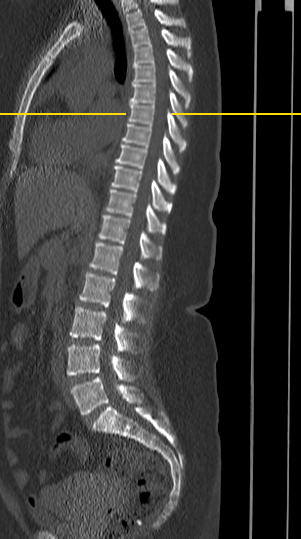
The yellow line on this side view shows where the following axial slice lies.
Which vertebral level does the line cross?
The line runs through the body of T7.
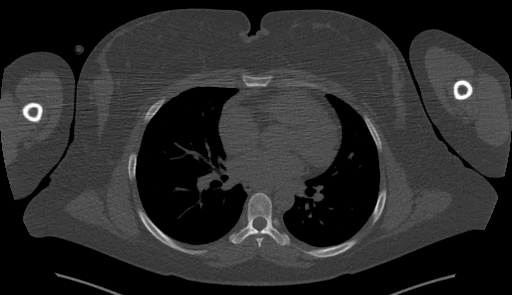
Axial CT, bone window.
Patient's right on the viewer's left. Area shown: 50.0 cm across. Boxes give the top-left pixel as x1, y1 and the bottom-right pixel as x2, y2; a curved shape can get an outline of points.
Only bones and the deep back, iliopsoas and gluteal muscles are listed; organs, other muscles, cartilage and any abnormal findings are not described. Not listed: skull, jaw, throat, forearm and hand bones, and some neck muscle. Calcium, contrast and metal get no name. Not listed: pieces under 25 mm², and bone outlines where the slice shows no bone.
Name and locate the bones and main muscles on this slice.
Anatomy:
Part of T6: x1=257 y1=237 x2=262 y2=246
T7 vertebra: outline 257,193 270,199 271,227 282,234 285,244 277,243 268,233 251,233 239,243 232,241 235,234 248,226 249,199
Sternum: x1=242 y1=75 x2=271 y2=86
Left humerus: x1=453 y1=79 x2=472 y2=100
Right humerus: x1=22 y1=102 x2=43 y2=122
Left deep back muscles: x1=263 y1=239 x2=294 y2=259
Right deep back muscles: x1=220 y1=237 x2=256 y2=258
Right ribs: x1=146 y1=97 x2=165 y2=118 and x1=127 y1=153 x2=136 y2=176 and outline 138,208 172,244 184,250 204,251 189,253 164,243 144,226 138,215 and x1=229 y1=233 x2=235 y2=241
Left ribs: x1=363 y1=114 x2=380 y2=147 and x1=374 y1=188 x2=385 y2=221 and x1=274 y1=219 x2=278 y2=228 and x1=281 y1=232 x2=291 y2=244 and outline 354,239 356,239 356,243 353,246 334,255 317,256 309,253 309,251 336,247